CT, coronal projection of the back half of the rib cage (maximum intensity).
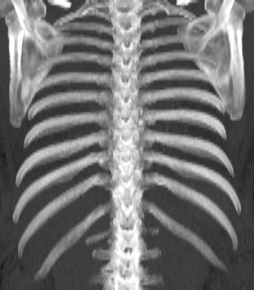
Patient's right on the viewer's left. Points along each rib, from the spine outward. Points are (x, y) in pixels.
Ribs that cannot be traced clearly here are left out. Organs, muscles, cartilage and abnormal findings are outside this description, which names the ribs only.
Right 3rd rib: (97, 27)
Right 4th rib: (97, 42) (77, 39)
Right 5th rib: (98, 57) (77, 56) (57, 62)
Right 6th rib: (97, 77) (76, 76) (55, 79)
Right 7th rib: (96, 95) (75, 96) (54, 100)
Right 8th rib: (96, 116) (75, 118) (54, 124)
Right 9th rib: (96, 138) (75, 144) (54, 152)
Right 10th rib: (96, 158) (75, 166) (55, 175)
Right 11th rib: (97, 178) (76, 191) (55, 204)
Right 12th rib: (97, 212) (76, 232) (54, 253)
Left 2nd rib: (175, 7) (195, 18)
Left 3rd rib: (155, 24) (175, 20)
Left 4th rib: (156, 41) (177, 38)
Left 5th rib: (156, 57) (177, 54)
Left 6th rib: (155, 75) (176, 74) (197, 74)
Left 7th rib: (154, 96) (175, 93) (196, 95)
Left 8th rib: (154, 116) (175, 115) (196, 117)
Left 9th rib: (154, 136) (175, 141) (196, 145)
Left 10th rib: (154, 156) (175, 164) (196, 170)
Left 11th rib: (155, 178) (176, 187) (197, 198)
Left 12th rib: (155, 210) (176, 228) (197, 241)